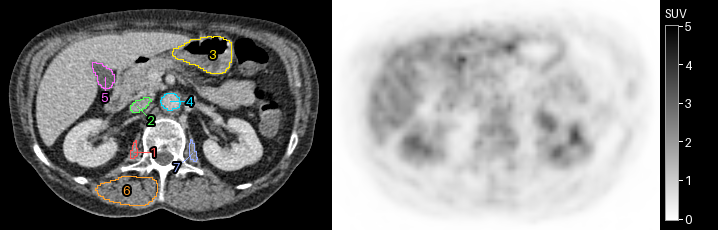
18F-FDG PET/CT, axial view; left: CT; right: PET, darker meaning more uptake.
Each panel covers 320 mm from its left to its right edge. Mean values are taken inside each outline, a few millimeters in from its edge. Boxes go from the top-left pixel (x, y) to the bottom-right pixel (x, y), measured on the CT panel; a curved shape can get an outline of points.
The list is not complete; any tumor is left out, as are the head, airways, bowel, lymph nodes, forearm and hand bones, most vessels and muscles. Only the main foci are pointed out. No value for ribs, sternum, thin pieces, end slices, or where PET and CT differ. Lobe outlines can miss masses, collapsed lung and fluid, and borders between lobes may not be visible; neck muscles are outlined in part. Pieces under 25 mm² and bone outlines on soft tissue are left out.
Abdominal level.
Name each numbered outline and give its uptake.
1: right psoas muscle
2: IVC
3: stomach with its contents, mean SUV 1.0
4: aorta, mean SUV 1.4
5: gallbladder, mean SUV 1.3
6: right paraspinal muscles, mean SUV 0.6
7: left psoas muscle
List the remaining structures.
Left kidney: (203, 117) to (262, 170); mean SUV 1.9
Right kidney: (63, 119) to (117, 165); mean SUV 2.0
Liver: outline (130, 31) (163, 31) (182, 34) (189, 39) (151, 56) (138, 55) (120, 68) (92, 61) (91, 68) (97, 82) (96, 96) (85, 112) (47, 145) (36, 122) (36, 94) (52, 60) (78, 40) (107, 34) (122, 36); mean SUV 1.9
Pancreas: (124, 56) to (177, 96); mean SUV 1.4
Left paraspinal muscles: (167, 176) to (228, 209); mean SUV 0.6
Vertebra: outline (159, 119) (170, 119) (180, 125) (184, 134) (181, 155) (188, 165) (203, 171) (178, 173) (168, 170) (161, 188) (161, 200) (161, 176) (157, 169) (149, 172) (122, 170) (141, 160) (144, 131) (151, 122); mean SUV 1.7
Right ribs: (33, 143) to (48, 164) and (73, 177) to (86, 182)
Left ribs: (287, 133) to (297, 153) and (238, 183) to (251, 187)